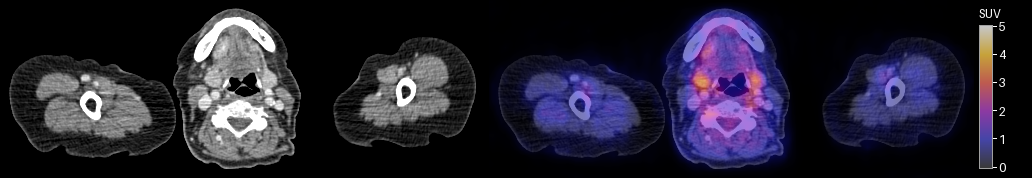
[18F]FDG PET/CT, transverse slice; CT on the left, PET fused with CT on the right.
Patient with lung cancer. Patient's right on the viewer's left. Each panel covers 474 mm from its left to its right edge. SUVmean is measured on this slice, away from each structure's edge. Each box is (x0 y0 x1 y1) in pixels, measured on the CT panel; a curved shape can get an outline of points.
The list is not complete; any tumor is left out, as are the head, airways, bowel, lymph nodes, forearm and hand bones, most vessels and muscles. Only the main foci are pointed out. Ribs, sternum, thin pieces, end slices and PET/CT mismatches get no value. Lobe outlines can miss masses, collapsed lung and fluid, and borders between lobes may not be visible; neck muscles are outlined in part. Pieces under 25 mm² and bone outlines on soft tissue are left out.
Level of the middle cervical spine.
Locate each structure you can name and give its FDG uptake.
Left humerus, (396 77 415 105), SUVmean 0.7. The right humerus is at (80 91 101 119), SUVmean 0.8. Cervical vertebra, (212 102 267 136), SUVmean 1.6.